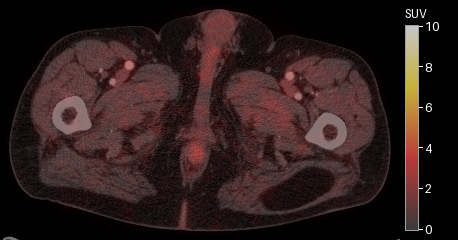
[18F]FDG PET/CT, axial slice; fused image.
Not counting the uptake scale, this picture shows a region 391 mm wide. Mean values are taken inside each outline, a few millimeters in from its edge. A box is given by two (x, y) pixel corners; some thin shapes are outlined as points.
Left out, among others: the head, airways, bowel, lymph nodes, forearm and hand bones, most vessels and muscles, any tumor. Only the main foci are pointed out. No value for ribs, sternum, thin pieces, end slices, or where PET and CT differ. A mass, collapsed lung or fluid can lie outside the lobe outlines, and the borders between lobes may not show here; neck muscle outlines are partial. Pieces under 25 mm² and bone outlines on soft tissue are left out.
Upper thighs.
Left gluteus maximus (221, 166)-(304, 209) and (321, 163)-(349, 192): mean SUV 0.8. Right gluteus maximus, (44, 149)-(150, 199), mean SUV 0.7. Left femur (306, 112)-(346, 149): mean SUV 0.8. The right femur is at (52, 96)-(90, 133), mean SUV 0.8.